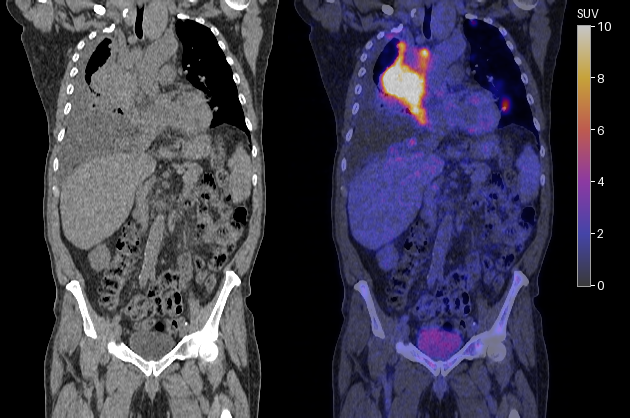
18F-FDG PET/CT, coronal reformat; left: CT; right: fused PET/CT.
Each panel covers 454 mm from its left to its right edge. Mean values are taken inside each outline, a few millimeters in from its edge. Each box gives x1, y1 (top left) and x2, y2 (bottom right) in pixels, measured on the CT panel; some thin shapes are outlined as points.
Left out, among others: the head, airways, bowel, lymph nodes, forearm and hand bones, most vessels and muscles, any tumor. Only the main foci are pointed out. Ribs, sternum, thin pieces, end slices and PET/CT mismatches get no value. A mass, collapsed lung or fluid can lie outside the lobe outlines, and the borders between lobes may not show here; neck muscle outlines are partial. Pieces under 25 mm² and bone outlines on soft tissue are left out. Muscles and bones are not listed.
The plane lies in the middle of the trunk.
| Structure | Location | Uptake |
|---|---|---|
| bladder | x1=129 y1=332 x2=173 y2=357 | SUV up to 4.1 here |
| right kidney | x1=88 y1=244 x2=109 y2=271 | mean SUV 1.7, similar to the liver |
| liver | x1=59 y1=142 x2=179 y2=248 | mean SUV 1.8 |
| lower lobe of the left lung | x1=210 y1=88 x2=248 y2=136 | mean SUV 0.4, well below the liver |
| upper lobe of the left lung | x1=176 y1=21 x2=235 y2=96 and x1=209 y1=101 x2=210 y2=106 | mean SUV 0.5, well below the liver |
| pancreas | x1=183 y1=165 x2=201 y2=185 | mean SUV 1.6, similar to the liver |
| spleen | x1=228 y1=144 x2=250 y2=198 | mean SUV 1.8, similar to the liver |
| stomach with its contents | x1=180 y1=135 x2=210 y2=158 and x1=165 y1=154 x2=177 y2=156 | mean SUV 1.5, below the liver |
| left lobe of the thyroid | x1=143 y1=9 x2=146 y2=27 | - |
| right lobe of the thyroid | x1=127 y1=4 x2=136 y2=25 | mean SUV 1.2, below the liver |
| heart muscle | outline 186,90 199,92 204,97 211,112 209,125 196,134 182,134 176,130 176,127 199,126 204,119 204,112 194,98 182,98 182,94 | mean SUV 2.0, similar to the liver |
| left atrium | x1=149 y1=97 x2=180 y2=125 | mean SUV 1.7, similar to the liver |
| right atrium | x1=134 y1=111 x2=158 y2=132 | mean SUV 1.6, similar to the liver |
| left ventricle | x1=176 y1=99 x2=203 y2=126 | mean SUV 1.8, similar to the liver |
| aorta | x1=141 y1=37 x2=176 y2=96 and x1=143 y1=214 x2=163 y2=267 | mean SUV 1.6, similar to the liver |
| left common iliac artery | x1=149 y1=268 x2=154 y2=280 | - |
| left external iliac artery | x1=183 y1=322 x2=187 y2=327 | - |
| right common iliac artery | x1=139 y1=268 x2=148 y2=286 | mean SUV 1.5, below the liver |
| right iliac artery | x1=112 y1=315 x2=119 y2=325 | - |
| left external iliac or femoral vein | x1=179 y1=326 x2=187 y2=336 | - |
| right iliac or femoral vein | x1=113 y1=324 x2=121 y2=338 | - |
| IVC | x1=135 y1=178 x2=147 y2=231 and x1=133 y1=129 x2=154 y2=149 | mean SUV 1.3, below the liver |
| portal or splenic vein | x1=176 y1=167 x2=184 y2=173 | - |
| pulmonary artery | x1=155 y1=66 x2=175 y2=83 | mean SUV 1.3, below the liver |
An area of increased uptake lies in the chest, right of the midline, next to the aorta, covering x1=90 y1=39 x2=142 y2=126; peak above the display maximum of SUV 10. There is a focus of increased uptake in the left lung field, in or next to the lower lobe of the left lung (SUV up to 6.6 here), at x1=213 y1=97 x2=221 y2=113. A focus of increased uptake lies in the chest, right of the midline, next to a right rib, at x1=97 y1=32 x2=110 y2=38; SUV up to 4.0 here. There is a focus of increased uptake in the left lung field, in or next to the upper lobe of the left lung (SUV up to 3.5 here), at x1=183 y1=21 x2=187 y2=23. A focus of increased uptake lies in the chest, right of the midline, next to a right rib, at x1=113 y1=28 x2=116 y2=29; SUV up to 2.6 here.